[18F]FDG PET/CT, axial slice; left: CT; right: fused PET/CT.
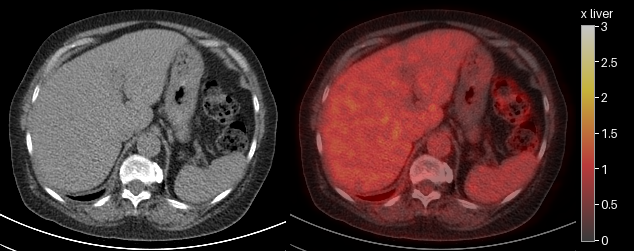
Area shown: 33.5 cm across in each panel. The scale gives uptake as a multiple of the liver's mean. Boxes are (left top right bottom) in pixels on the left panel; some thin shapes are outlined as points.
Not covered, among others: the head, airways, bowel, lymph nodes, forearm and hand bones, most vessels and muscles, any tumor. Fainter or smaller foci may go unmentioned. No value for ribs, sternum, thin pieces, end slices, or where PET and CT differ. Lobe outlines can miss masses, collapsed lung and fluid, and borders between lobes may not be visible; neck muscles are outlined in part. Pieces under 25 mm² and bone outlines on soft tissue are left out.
The slice passes through the abdomen.
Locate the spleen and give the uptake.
At (174 152 245 202); mean uptake 0.8 times the liver's.
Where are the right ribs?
At (33 86 38 100) and (27 133 31 152) and (45 187 61 200) and (94 198 107 206).
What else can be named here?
Aorta: (137 134 160 157); mean uptake 0.8 times the liver's
Left ribs: (253 96 258 110) and (248 140 255 158) and (212 189 230 203) and (169 200 187 208)
Inferior vena cava: (116 123 133 140)
Stomach: (164 44 202 142); mean uptake 0.5 times the liver's
Portal and splenic vein: (196 144 204 157)
Liver: (32 29 186 192); here 1.0 times the whole liver's mean
Vertebra: (120 156 153 183) and (122 190 149 206)
Left deep back muscles: (140 200 187 225); mean uptake 0.4 times the liver's
Right deep back muscles: (84 200 130 221); mean uptake 0.5 times the liver's